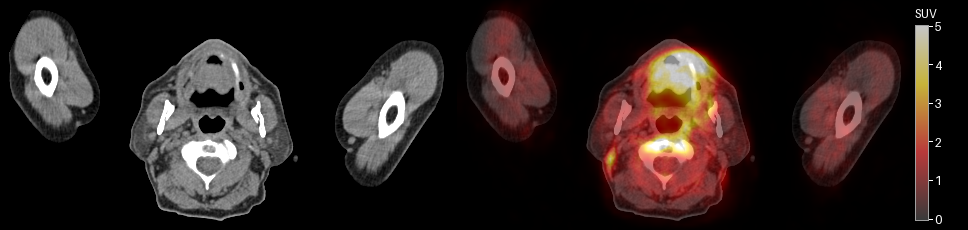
[18F]FDG PET/CT, axial view; left: CT; right: fused PET/CT.
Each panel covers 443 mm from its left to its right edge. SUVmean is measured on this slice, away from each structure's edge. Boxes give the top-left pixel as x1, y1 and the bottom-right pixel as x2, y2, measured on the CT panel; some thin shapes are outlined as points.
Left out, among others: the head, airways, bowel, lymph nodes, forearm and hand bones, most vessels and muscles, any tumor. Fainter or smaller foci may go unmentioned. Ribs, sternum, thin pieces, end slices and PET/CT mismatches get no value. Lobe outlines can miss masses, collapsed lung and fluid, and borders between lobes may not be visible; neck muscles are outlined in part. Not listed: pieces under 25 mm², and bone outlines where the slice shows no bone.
Level of the upper cervical spine.
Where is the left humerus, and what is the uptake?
At x1=379 y1=90 x2=404 y2=137; SUVmean about 0.8.
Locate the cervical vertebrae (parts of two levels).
At x1=224 y1=141 x2=236 y2=158 and x1=183 y1=141 x2=226 y2=169 and x1=200 y1=173 x2=212 y2=188.
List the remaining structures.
Right humerus: x1=35 y1=56 x2=57 y2=95; SUVmean about 1.0
Increased uptake at the level of the upper neck, left of the midline, next to the spine covers x1=184 y1=49 x2=258 y2=155 (peak over SUV 5, where the scale ends). Focal uptake at the level of the upper neck, far right of the midline, at x1=150 y1=152 x2=157 y2=167: peak SUV 4.2 in this picture. A focus of increased uptake lies at the level of the upper neck, near the midline, in front of the spine, at x1=195 y1=104 x2=208 y2=116; peak SUV 3.3 in this picture.